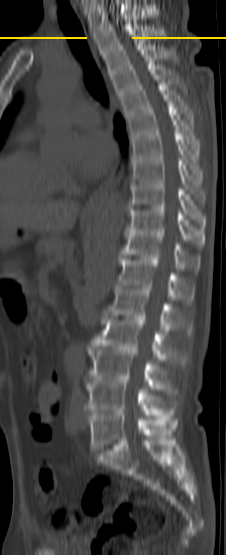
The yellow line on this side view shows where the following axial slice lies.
The line crosses the T2 vertebral body.
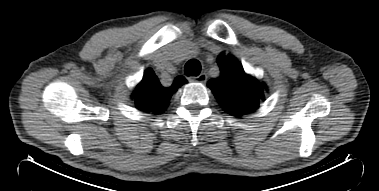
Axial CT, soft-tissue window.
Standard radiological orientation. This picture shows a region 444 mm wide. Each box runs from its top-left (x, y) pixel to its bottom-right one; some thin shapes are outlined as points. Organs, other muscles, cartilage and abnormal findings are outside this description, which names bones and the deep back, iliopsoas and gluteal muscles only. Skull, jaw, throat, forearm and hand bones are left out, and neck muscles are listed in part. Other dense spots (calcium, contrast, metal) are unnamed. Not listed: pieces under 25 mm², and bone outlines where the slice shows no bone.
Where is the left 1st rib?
At (242, 60) to (262, 78).
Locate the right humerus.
At (43, 81) to (79, 117).
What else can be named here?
Part of T3: (167, 120) to (177, 126) and (215, 120) to (222, 126) and (178, 108) to (186, 113) and (201, 109) to (208, 112)
Right 2nd rib: (122, 106) to (142, 119)
Left 3rd rib: (227, 120) to (235, 123)
Left deep back muscles: (199, 119) to (225, 145)
Right clavicle: (139, 26) to (179, 56)
Right 1st rib: (126, 69) to (142, 87)
Left scapula: (280, 95) to (329, 155)
Right scapula: (61, 101) to (108, 121) and (64, 133) to (82, 154)
Left clavicle: (208, 21) to (237, 44)
Left 2nd rib: (257, 93) to (276, 116)
T2 vertebra: (181, 84) to (207, 104) and outline (177, 111) (182, 114) (187, 112) (191, 117) (198, 117) (201, 113) (210, 111) (197, 125) (195, 144) (193, 144) (193, 133) (189, 121)
Right deep back muscles: (162, 120) to (189, 146)